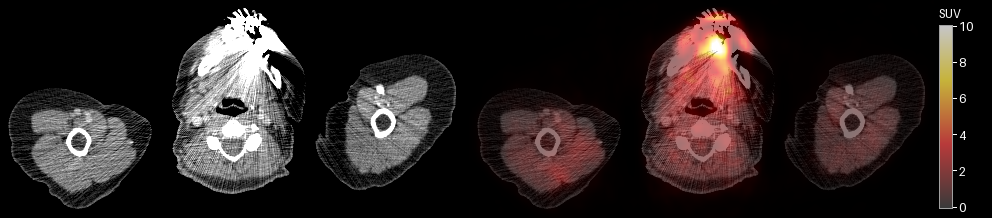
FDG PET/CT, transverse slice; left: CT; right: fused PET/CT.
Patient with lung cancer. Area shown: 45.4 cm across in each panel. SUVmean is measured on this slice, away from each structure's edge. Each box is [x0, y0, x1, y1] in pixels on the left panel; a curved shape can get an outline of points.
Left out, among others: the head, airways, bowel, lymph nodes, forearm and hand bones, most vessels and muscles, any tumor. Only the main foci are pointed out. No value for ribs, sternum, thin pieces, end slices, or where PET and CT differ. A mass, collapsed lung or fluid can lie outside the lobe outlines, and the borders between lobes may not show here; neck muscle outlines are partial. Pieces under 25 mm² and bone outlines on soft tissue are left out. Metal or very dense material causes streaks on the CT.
Level of the middle cervical spine.
Left humerus, [371, 107, 395, 138], SUVmean 0.6. The right humerus is at [66, 128, 90, 156], SUVmean 1.0. Cervical vertebrae (parts of two levels) [222, 120, 244, 136] and [251, 124, 258, 130] and outline 255,134 259,135 258,146 253,150 246,148 236,160 228,159 219,148 214,150 206,140 208,137 216,137 222,151 229,157 236,157 245,148 246,140: SUVmean 2.3.
Increased uptake at the level of the middle of the neck, over 4 cm in front of the spine, near the midline covers [209, 31, 267, 103] (peak above SUV 10, the top of the scale). A focus of increased uptake lies at the level of the middle of the neck, over 4 cm in front of the spine, at [233, 13, 263, 21]; peak SUV 5.9 in this picture. There is a focus of increased uptake at the level of the middle of the neck, over 4 cm in front of the spine, left of the midline (peak SUV 4.4 in this picture), at [270, 34, 279, 49].